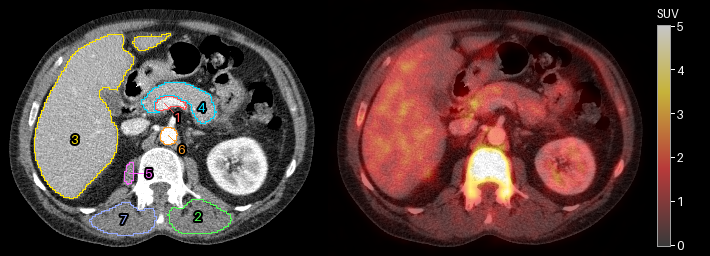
[18F]FDG PET/CT, axial view; left: CT; right: fused PET/CT.
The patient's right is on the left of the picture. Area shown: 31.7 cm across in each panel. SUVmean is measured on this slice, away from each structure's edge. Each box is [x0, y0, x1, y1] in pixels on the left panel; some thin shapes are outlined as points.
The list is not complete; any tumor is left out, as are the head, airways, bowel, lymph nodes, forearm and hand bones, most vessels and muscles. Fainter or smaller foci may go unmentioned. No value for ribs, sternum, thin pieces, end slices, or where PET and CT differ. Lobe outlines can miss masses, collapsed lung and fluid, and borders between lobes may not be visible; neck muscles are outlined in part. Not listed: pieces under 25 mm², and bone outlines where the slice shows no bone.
Abdominal level.
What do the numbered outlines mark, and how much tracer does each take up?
1: portal and splenic vein
2: left deep back muscles, SUVmean 0.8
3: liver, SUVmean 1.8
4: pancreas, SUVmean 1.4, below the liver
5: right psoas
6: aorta, SUVmean 2.1, above the liver
7: right deep back muscles, SUVmean 0.7
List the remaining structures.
Left adrenal gland: [192, 130, 203, 135]
Gallbladder: [100, 88, 120, 110]
Left kidney: [207, 137, 267, 193]; SUVmean 1.8, similar to the liver
Stomach: [137, 39, 199, 86]; SUVmean 0.5, well below the liver
Inferior vena cava: [121, 119, 146, 135]; SUVmean 1.7, similar to the liver
Left psoas: [186, 159, 197, 183]
Vertebrae (parts of two levels): [132, 148, 199, 209] and [147, 196, 151, 203]; above SUV 5, the top of the scale
Right ribs: [29, 102, 37, 124] and [34, 173, 43, 189] and [80, 208, 93, 212]
Left ribs: [288, 159, 294, 175] and [237, 205, 250, 209]